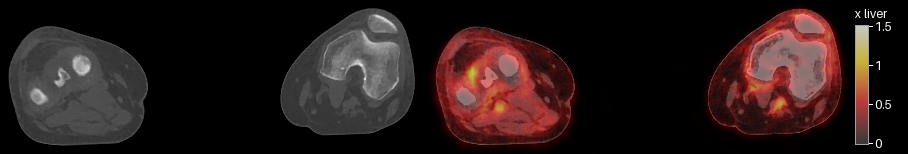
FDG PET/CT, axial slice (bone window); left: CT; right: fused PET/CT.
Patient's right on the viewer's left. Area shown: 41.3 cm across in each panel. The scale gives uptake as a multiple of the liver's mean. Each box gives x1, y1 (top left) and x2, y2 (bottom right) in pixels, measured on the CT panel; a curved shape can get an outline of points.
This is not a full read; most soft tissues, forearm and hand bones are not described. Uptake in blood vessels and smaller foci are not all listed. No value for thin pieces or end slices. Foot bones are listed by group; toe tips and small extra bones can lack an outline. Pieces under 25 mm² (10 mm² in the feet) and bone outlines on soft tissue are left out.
Knee region.
| Structure | Location | Uptake |
|---|---|---|
| left femur | x1=320 y1=29 x2=400 y2=99 | mean uptake 0.2 times the liver's |
| right femur | x1=68 y1=49 x2=93 y2=77 and x1=28 y1=80 x2=53 y2=107 | - |
| left patella | x1=368 y1=14 x2=397 y2=33 | mean uptake 0.2 times the liver's |
| right tibia | x1=51 y1=63 x2=70 y2=90 | - |
There is a focus of increased uptake in the right knee region, next to the right femur (peak uptake 1.2 times the liver's mean), at x1=40 y1=67 x2=49 y2=83. Blood vessels and other physiologic uptake can look like this, as can disease.